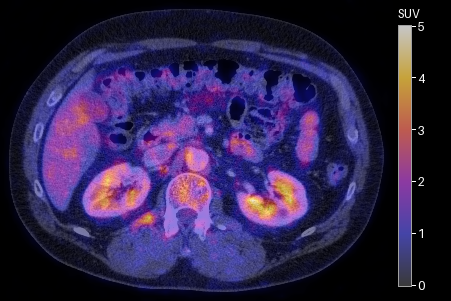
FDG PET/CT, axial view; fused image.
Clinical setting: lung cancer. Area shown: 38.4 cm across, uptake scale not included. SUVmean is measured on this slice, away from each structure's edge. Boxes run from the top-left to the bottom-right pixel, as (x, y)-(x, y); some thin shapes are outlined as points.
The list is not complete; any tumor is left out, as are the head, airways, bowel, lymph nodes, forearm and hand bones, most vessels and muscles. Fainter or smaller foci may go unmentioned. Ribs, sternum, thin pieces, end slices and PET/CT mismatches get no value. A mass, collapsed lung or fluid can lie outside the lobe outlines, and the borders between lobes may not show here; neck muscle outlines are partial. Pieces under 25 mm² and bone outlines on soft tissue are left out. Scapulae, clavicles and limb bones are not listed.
Abdominal level.
Gallbladder, (80, 91)-(106, 122), SUVmean 2.0, similar to the liver. Left kidney, (237, 171)-(307, 225), SUVmean 2.7, above the liver. Right kidney, (83, 164)-(150, 216), SUVmean 2.6, above the liver. Liver, (41, 69)-(100, 211), SUVmean 1.9. Pancreas, (157, 115)-(196, 140), SUVmean 1.8, similar to the liver. Aorta, (186, 149)-(208, 170), SUVmean 2.2, above the liver. The inferior vena cava is at (144, 144)-(173, 165), SUVmean 1.7, similar to the liver. Left deep back muscles, (194, 231)-(262, 277), SUVmean 0.8. Right deep back muscles, (109, 229)-(179, 274), SUVmean 0.8. The left psoas is at (214, 192)-(220, 211). The right psoas is at (157, 195)-(162, 210). The vertebrae (parts of two levels) are at (164, 172)-(211, 239) and (172, 224)-(177, 233), SUVmean 2.4. Right ribs: (47, 92)-(60, 105) and (34, 123)-(42, 140) and (35, 180)-(42, 196) and (74, 228)-(89, 236). The left ribs are at (348, 131)-(357, 142) and (346, 183)-(354, 199) and (301, 228)-(314, 236).
Increased uptake in or close to the left kidney lies at (249, 199)-(262, 211) and (281, 187)-(287, 194); brightest of these: peak SUV 4.7 in this picture.